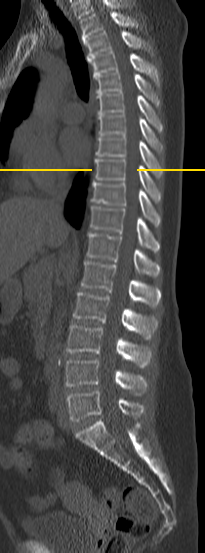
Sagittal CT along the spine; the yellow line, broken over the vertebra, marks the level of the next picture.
The line crosses the T9 vertebral body.
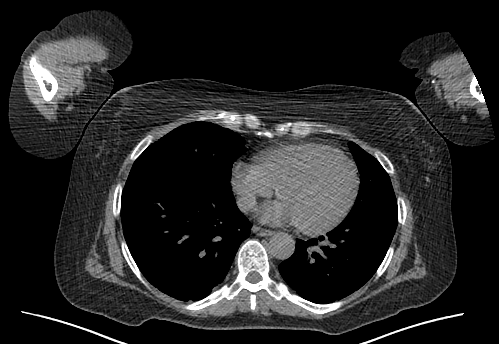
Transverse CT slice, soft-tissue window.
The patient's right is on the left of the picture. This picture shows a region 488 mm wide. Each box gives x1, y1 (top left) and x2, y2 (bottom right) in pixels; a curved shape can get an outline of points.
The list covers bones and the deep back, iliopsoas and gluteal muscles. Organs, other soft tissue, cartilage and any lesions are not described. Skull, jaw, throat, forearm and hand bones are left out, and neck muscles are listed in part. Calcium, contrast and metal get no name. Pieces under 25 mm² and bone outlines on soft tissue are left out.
[{"structure": "part of T8", "location": "x1=251 y1=296 x2=255 y2=308"}, {"structure": "T9 vertebra", "location": "x1=225 y1=240 x2=281 y2=299"}, {"structure": "left 6th rib", "location": "x1=376 y1=152 x2=392 y2=171"}, {"structure": "left 7th rib", "location": "x1=398 y1=197 x2=406 y2=224"}, {"structure": "left 8th rib", "location": "x1=378 y1=248 x2=392 y2=275"}, {"structure": "left 9th rib", "location": "outline 279,284 293,296 316,305 338,302 341,304 327,312 316,313 284,296"}, {"structure": "right 6th rib", "location": "x1=131 y1=136 x2=150 y2=158"}, {"structure": "right 7th rib", "location": "x1=113 y1=185 x2=121 y2=213"}, {"structure": "right 8th rib", "location": "x1=122 y1=242 x2=141 y2=279"}, {"structure": "right 9th rib", "location": "outline 225,285 227,285 227,288 224,296 217,301 197,309 185,307 206,298"}, {"structure": "left humerus", "location": "x1=470 y1=80 x2=483 y2=101"}, {"structure": "right humerus", "location": "x1=30 y1=57 x2=57 y2=101"}, {"structure": "left deep back muscles", "location": "x1=258 y1=293 x2=295 y2=315"}, {"structure": "right deep back muscles", "location": "x1=215 y1=291 x2=249 y2=312"}]